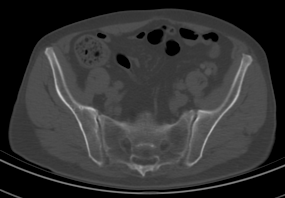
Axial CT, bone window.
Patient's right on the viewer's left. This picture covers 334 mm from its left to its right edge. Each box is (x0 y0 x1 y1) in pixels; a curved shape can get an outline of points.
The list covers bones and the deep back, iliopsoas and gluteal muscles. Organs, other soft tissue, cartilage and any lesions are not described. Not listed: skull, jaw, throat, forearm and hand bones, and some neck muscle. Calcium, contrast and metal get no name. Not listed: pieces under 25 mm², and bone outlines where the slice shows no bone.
Pelvis.
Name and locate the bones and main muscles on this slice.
[{"structure": "left ilium", "location": "outline 243,54 249,55 251,62 246,69 239,94 210,132 200,158 189,166 185,160 195,113 198,110 212,110 224,101 238,74"}, {"structure": "right ilium", "location": "outline 48,47 52,48 71,95 97,113 98,130 104,144 101,165 89,157 79,124 56,91 52,69 44,52"}, {"structure": "sacrum", "location": "(98 111 193 175)"}, {"structure": "left deep back muscles", "location": "(160 168 174 175)"}, {"structure": "right deep back muscles", "location": "(112 164 134 174)"}, {"structure": "left gluteus maximus", "location": "outline 242,138 247,140 243,152 208,168 193,171 211,152"}, {"structure": "right gluteus maximus", "location": "outline 39,130 52,132 72,145 102,172 86,169 47,150 37,138 36,133"}, {"structure": "left gluteus medius", "location": "outline 256,74 261,76 265,92 260,123 252,130 239,132 209,147 208,141 212,134 247,99"}, {"structure": "right gluteus medius", "location": "outline 34,68 40,72 42,86 50,102 76,125 81,135 80,142 71,141 51,127 37,124 30,116 27,88"}, {"structure": "left gluteus minimus", "location": "outline 250,66 254,68 254,75 248,90 242,102 230,114 226,115 238,98 245,74"}, {"structure": "right gluteus minimus", "location": "outline 43,59 47,63 52,83 66,111 52,100 43,82 41,77"}, {"structure": "left iliopsoas", "location": "(185 58 239 109)"}, {"structure": "right iliopsoas", "location": "(61 60 109 103)"}]